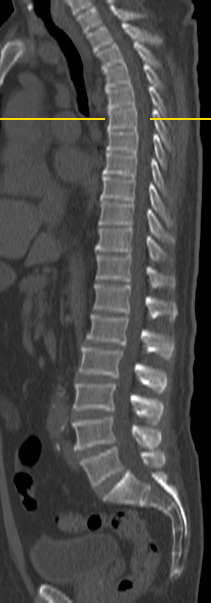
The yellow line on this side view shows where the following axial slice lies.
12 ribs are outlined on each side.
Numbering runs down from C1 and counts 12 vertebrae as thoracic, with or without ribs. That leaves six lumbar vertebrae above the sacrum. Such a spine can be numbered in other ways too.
The slice is at T6.
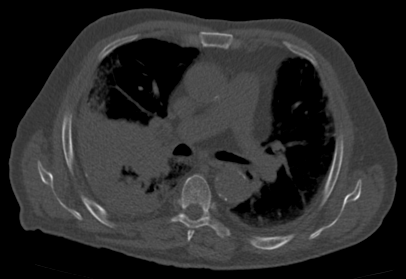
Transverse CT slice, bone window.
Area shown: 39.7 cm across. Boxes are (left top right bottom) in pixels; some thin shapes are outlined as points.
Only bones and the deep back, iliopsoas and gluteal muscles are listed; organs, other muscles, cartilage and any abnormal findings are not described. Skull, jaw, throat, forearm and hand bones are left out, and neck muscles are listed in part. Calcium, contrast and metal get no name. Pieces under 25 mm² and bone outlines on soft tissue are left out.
The part of T5 is at (187 229 194 239). T6 vertebra: outline 192,175 200,175 206,181 211,195 209,216 228,229 226,236 220,236 209,225 189,227 180,220 169,222 181,212 190,220 203,216 203,208 197,202 190,202 185,208 181,205 184,183. The left 4th rib is at (286 43 317 65). Left 5th rib at outline 338,137 342,137 339,171 333,188 320,207 334,162. Left 6th rib: (249 235 292 248). The right 4th rib is at (98 35 137 59). Right 5th rib: (63 115 72 174). Right 6th rib at outline 83,197 99,205 106,212 106,219 114,225 110,227 96,219 84,204. Sternum: (200 31 232 47). Left scapula at outline 359,180 361,182 359,196 344,206 332,225 316,236 310,237 311,234 328,225 337,216 344,198 355,188. Right scapula: outline 38,162 52,175 53,189 58,198 67,207 76,211 80,218 62,206 51,188 42,181 37,167. The left deep back muscles are at (195 229 231 253). Right deep back muscles: (144 225 185 244).